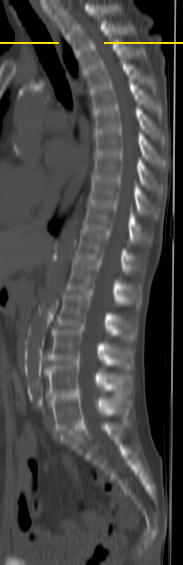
The yellow line on this side view shows where the following axial slice lies.
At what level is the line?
The line crosses the T3 vertebral body.
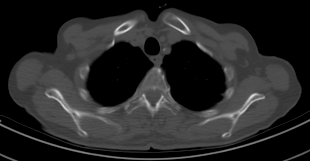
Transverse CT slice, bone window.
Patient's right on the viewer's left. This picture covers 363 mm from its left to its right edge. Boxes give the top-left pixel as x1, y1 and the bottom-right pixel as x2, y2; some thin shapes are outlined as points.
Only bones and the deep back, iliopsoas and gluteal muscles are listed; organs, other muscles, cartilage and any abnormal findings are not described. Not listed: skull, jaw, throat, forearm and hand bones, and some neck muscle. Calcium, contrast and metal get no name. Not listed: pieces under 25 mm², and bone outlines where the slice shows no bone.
T3 at x1=141 y1=68 x2=166 y2=90 and x1=147 y1=106 x2=155 y2=114. Part of T4: x1=154 y1=95 x2=178 y2=114 and x1=126 y1=95 x2=149 y2=113. Left rib 1: x1=197 y1=42 x2=211 y2=55. The left rib 2 is at x1=224 y1=68 x2=232 y2=80. Left rib 3 at x1=226 y1=88 x2=232 y2=98. Left rib 4: x1=200 y1=110 x2=215 y2=119 and x1=166 y1=89 x2=175 y2=103. Right rib 1 at x1=109 y1=38 x2=115 y2=47. Right rib 2: x1=81 y1=67 x2=88 y2=78. The right rib 3 is at x1=81 y1=89 x2=88 y2=100. The right rib 4 is at x1=99 y1=91 x2=139 y2=112. Left clavicle at x1=165 y1=17 x2=191 y2=35. Right clavicle: x1=113 y1=21 x2=133 y2=37. The left scapula is at outline 253,92 258,92 264,97 254,101 239,118 231,133 223,136 230,129 231,120 228,117 209,119 237,108. Right scapula: outline 49,87 58,88 70,103 106,121 83,116 79,125 86,133 81,135 61,105 45,94. Left paraspinal muscles: x1=156 y1=110 x2=178 y2=127. The right paraspinal muscles are at x1=126 y1=108 x2=148 y2=127.